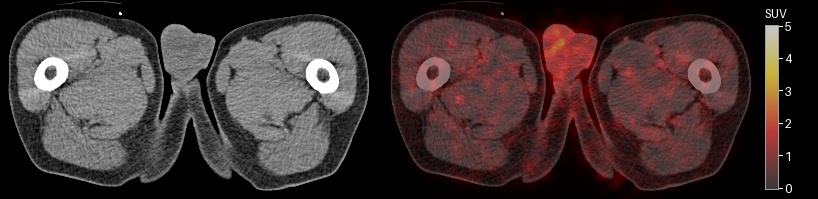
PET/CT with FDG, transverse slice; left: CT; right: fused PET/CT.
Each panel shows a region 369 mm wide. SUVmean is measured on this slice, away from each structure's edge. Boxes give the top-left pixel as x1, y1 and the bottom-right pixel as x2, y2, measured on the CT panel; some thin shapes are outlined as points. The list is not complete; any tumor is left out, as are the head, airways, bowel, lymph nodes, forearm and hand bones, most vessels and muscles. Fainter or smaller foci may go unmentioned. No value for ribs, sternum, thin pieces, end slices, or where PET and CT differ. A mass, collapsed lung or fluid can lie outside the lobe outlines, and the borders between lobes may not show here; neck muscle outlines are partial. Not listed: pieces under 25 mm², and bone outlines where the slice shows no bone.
Upper thighs.
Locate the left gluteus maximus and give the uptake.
At x1=265 y1=113 x2=324 y2=169; mean SUV 0.5.
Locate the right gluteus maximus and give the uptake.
At x1=48 y1=113 x2=121 y2=164; mean SUV 0.5.
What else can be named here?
Right femur: x1=34 y1=57 x2=68 y2=90; mean SUV 0.6
Left femur: x1=306 y1=59 x2=338 y2=93; mean SUV 0.7